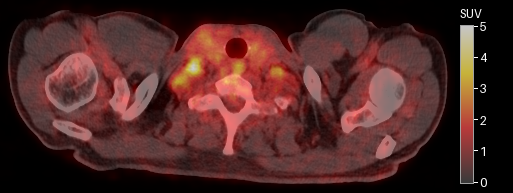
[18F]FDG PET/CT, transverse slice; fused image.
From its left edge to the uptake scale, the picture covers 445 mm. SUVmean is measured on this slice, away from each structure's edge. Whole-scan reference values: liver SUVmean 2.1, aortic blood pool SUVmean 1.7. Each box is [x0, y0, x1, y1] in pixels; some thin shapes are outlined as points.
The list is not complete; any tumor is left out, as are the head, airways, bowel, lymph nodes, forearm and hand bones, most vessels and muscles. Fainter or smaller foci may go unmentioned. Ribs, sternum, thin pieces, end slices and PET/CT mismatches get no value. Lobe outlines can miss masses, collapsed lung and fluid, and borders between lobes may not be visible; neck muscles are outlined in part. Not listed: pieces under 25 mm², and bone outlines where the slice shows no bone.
Lower neck and top of the chest.
The left thyroid lobe is at [251, 42, 261, 65]. Right thyroid lobe: [213, 40, 224, 53]. Left deep back muscles, [239, 118, 271, 152], SUVmean about 0.7. The right deep back muscles are at [191, 113, 222, 144], SUVmean about 0.9. The left clavicle is at [304, 67, 321, 104], SUVmean about 0.8. The right clavicle is at [118, 74, 156, 121], SUVmean about 0.5. Left humerus [368, 67, 406, 114]: SUVmean about 0.5. Right humerus [45, 53, 97, 112]: SUVmean about 0.8. Left scapula [341, 101, 390, 132] and [376, 136, 396, 157]: SUVmean about 1.1. Right scapula, [110, 79, 129, 113] and [54, 120, 90, 139], SUVmean about 1.0. The vertebrae (parts of two levels) are at [215, 74, 251, 95] and outline 246,93 257,102 271,102 276,113 249,112 234,130 231,138 233,152 225,154 223,148 228,141 228,125 223,114 218,107 201,110 189,107 189,99 213,94 229,113 234,114 245,106 243,94, SUVmean about 2.0. Left rib: [275, 98, 287, 107].
A focus of increased uptake lies in the lower neck, right of the midline, at [174, 58, 200, 84]; peak over SUV 5, where the scale ends.